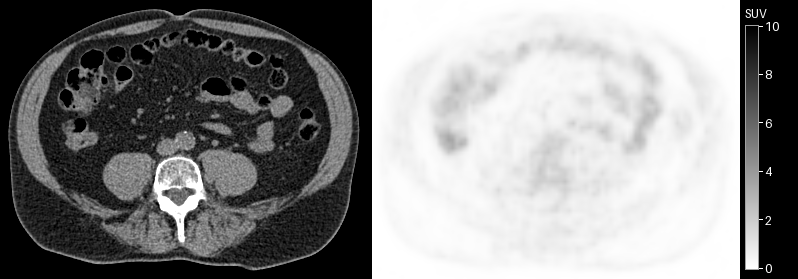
18F-FDG PET/CT, axial slice; left: CT; right: PET, darker meaning more uptake.
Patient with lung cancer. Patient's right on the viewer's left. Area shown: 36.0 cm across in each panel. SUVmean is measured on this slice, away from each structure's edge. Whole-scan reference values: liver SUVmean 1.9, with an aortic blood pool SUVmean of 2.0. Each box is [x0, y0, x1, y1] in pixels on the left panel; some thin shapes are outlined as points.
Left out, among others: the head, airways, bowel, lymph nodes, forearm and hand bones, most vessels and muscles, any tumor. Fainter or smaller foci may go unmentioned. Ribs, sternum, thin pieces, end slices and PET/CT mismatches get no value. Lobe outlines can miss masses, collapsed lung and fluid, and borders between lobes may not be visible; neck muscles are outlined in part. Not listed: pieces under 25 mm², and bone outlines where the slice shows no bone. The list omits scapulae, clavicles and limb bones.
Abdomen.
| Structure | Location | Uptake |
|---|---|---|
| aorta | [179, 130, 194, 149] | - |
| inferior vena cava | [158, 138, 178, 154] | - |
| left deep back muscles | [187, 209, 252, 253] | SUVmean about 0.6 |
| right deep back muscles | [108, 213, 173, 249] | SUVmean about 0.6 |
| left psoas | [204, 150, 252, 195] | SUVmean about 0.8 |
| right psoas | [104, 155, 148, 199] | SUVmean about 0.7 |
| vertebra | [154, 157, 204, 241] | SUVmean about 1.6 |